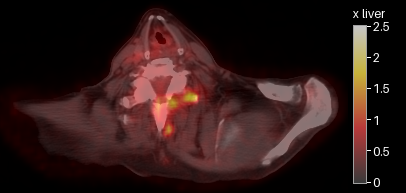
PET/CT with FDG, transverse slice; PET fused with CT.
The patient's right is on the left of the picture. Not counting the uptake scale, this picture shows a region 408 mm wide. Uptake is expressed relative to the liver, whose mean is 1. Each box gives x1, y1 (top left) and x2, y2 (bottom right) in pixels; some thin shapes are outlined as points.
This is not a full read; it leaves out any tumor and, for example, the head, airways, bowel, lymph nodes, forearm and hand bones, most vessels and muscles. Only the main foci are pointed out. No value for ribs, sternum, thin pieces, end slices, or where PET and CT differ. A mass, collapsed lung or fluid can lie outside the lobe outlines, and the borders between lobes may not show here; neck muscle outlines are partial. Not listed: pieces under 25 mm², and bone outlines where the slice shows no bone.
Lower neck and top of the chest.
[{"structure": "right thyroid lobe", "location": "x1=136 y1=49 x2=141 y2=55"}, {"structure": "left deep back muscles", "location": "x1=167 y1=99 x2=193 y2=147", "uptake": "mean uptake 0.3 times the liver's away from the focus"}, {"structure": "right deep back muscles", "location": "x1=127 y1=107 x2=152 y2=143", "uptake": "mean uptake 0.3 times the liver's"}, {"structure": "left clavicle", "location": "x1=260 y1=84 x2=300 y2=102", "uptake": "mean uptake 0.2 times the liver's"}, {"structure": "left scapula", "location": "outline 311,80 321,84 328,94 327,116 322,122 297,134 282,153 272,155 266,162 268,153 307,111 305,88", "uptake": "mean uptake 0.2 times the liver's"}, {"structure": "vertebrae (parts of five levels)", "location": "x1=152 y1=58 x2=168 y2=64 and x1=141 y1=61 x2=188 y2=77 and x1=170 y1=76 x2=185 y2=87 and x1=131 y1=79 x2=155 y2=99 and x1=166 y1=85 x2=183 y2=98 and x1=124 y1=95 x2=143 y2=107 and x1=193 y1=96 x2=196 y2=102 and x1=152 y1=103 x2=167 y2=130 and x1=123 y1=116 x2=129 y2=123", "uptake": "mean uptake 0.6 times the liver's"}]
A focus of increased uptake lies in the lower neck, left of the midline, next to the spine, at x1=184 y1=93 x2=196 y2=100; peak uptake 1.9 times the liver's mean. Focal uptake at the edge of the left deep back muscles, at x1=169 y1=99 x2=175 y2=106: peak uptake 1.6 times the liver's mean. At the edge of a vertebra, degenerative change or muscle can take up FDG; infection, inflammation or a tumor can look the same.